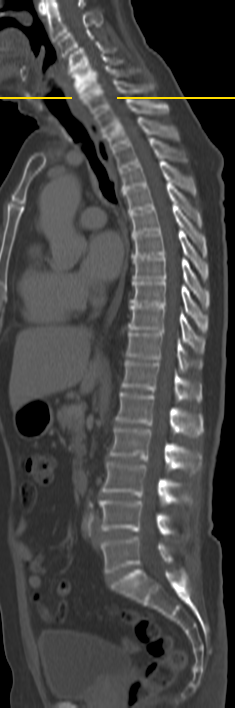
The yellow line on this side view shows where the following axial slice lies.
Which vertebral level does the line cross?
Level: C7.
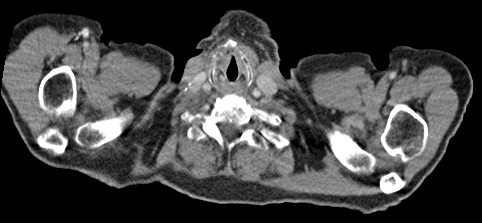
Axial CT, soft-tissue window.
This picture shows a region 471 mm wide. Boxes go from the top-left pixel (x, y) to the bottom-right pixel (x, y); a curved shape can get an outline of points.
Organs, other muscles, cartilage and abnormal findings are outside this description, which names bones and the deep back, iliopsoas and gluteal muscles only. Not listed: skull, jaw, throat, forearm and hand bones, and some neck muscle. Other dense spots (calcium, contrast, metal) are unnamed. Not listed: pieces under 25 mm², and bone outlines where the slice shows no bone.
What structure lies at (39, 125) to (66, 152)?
Right scapula.
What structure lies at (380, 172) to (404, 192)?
Left scapula.
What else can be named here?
C7 vertebra: outline (232, 100) (243, 100) (248, 121) (242, 124) (215, 122) (222, 145) (204, 130) (196, 117) (190, 121) (184, 117) (186, 112) (210, 117) (215, 103)
Part of C6: (217, 95) to (242, 101)
Left deep back muscles (part): (234, 146) to (267, 176)
Right deep back muscles (part): (189, 142) to (217, 171)
Left clavicle: (331, 133) to (375, 171)
Left rib: (249, 105) to (279, 123) and (259, 129) to (287, 147)
Left humerus: (381, 104) to (427, 160)
Right clavicle: (76, 119) to (121, 146)
Part of T1: (241, 129) to (268, 150) and (188, 126) to (203, 139)
Right humerus: (39, 65) to (75, 117)